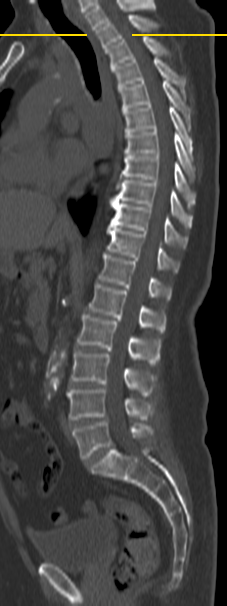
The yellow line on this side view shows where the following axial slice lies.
The slice is at T2.
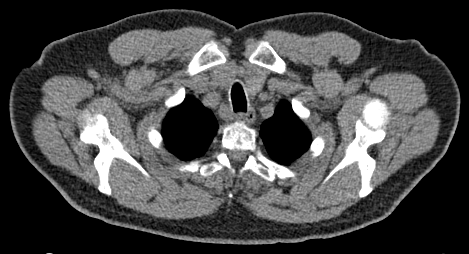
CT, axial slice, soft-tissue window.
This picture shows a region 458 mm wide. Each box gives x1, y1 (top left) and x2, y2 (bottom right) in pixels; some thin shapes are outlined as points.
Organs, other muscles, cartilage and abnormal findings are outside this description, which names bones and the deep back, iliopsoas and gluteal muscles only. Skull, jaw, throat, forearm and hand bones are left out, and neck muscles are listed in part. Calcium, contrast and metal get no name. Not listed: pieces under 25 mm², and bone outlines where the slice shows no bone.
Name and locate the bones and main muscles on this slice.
| Structure | Location |
|---|---|
| T2 vertebra | x1=223 y1=123 x2=254 y2=149 |
| part of T3 | x1=244 y1=156 x2=272 y2=179 and x1=201 y1=154 x2=229 y2=175 |
| left 1st rib | x1=292 y1=100 x2=308 y2=118 |
| left 2nd rib | x1=310 y1=139 x2=323 y2=155 |
| left 3rd rib | x1=255 y1=151 x2=292 y2=176 |
| right 1st rib | x1=166 y1=90 x2=183 y2=107 |
| right 2nd rib | x1=150 y1=131 x2=162 y2=147 |
| right 3rd rib | x1=183 y1=162 x2=199 y2=170 |
| left clavicle | x1=250 y1=42 x2=286 y2=72 |
| right clavicle | x1=185 y1=42 x2=224 y2=74 |
| left humerus | x1=360 y1=99 x2=389 y2=128 |
| right humerus | x1=80 y1=109 x2=96 y2=125 |
| left scapula | x1=335 y1=119 x2=384 y2=196 |
| right scapula | outline 96,114 106,119 110,132 125,144 138,167 124,160 114,161 108,171 110,193 99,189 99,176 94,166 99,148 81,138 84,125 |
| left deep back muscles | x1=240 y1=173 x2=269 y2=198 |
| right deep back muscles | x1=196 y1=170 x2=229 y2=196 |